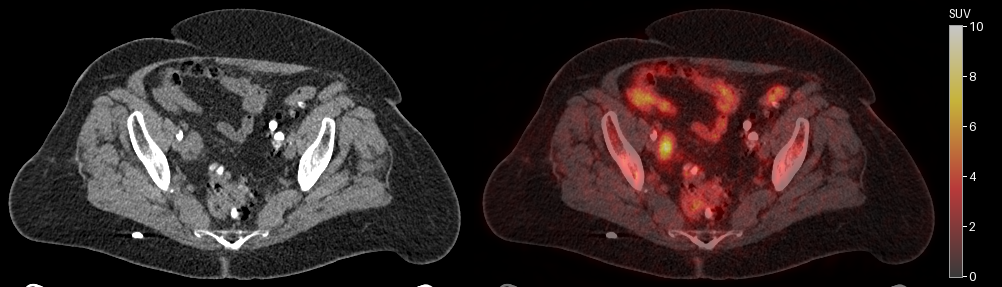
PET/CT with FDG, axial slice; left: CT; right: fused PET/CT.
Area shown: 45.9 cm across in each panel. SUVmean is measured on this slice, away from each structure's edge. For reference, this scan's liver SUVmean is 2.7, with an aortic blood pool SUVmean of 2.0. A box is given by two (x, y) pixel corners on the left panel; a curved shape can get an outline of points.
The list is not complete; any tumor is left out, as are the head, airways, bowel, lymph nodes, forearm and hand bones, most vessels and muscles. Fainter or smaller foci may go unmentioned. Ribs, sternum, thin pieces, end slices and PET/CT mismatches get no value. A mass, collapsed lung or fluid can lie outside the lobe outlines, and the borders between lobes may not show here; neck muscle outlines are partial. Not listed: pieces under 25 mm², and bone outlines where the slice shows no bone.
Pelvis.
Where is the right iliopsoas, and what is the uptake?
At (126, 96)-(173, 148); SUVmean 1.2.
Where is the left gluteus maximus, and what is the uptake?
Outline (374, 181) (379, 182) (385, 192) (385, 200) (379, 205) (325, 218) (285, 240) (274, 238) (275, 230) (309, 202) (330, 198); SUVmean 0.7.
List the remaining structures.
Left external iliac vein: (285, 144)-(294, 158)
Sacrum: (195, 230)-(267, 248); SUVmean 1.5
Right gluteus minimus: outline (115, 110) (122, 112) (128, 140) (143, 169) (138, 168) (121, 151) (112, 118); SUVmean 1.0
Right gluteus medius: outline (97, 110) (107, 115) (111, 145) (117, 154) (156, 190) (156, 197) (149, 197) (123, 181) (101, 180) (89, 171) (84, 160) (81, 129) (88, 116); SUVmean 1.0
Left gluteus minimus: (323, 118)-(353, 177); SUVmean 0.9
Right external iliac artery: (177, 130)-(182, 138)
Left iliac artery: (288, 130)-(294, 143)
Right gluteus maximus: outline (91, 178) (116, 184) (164, 207) (193, 232) (196, 242) (178, 242) (147, 223) (97, 205) (86, 189); SUVmean 0.8
Right hip bone: (128, 112)-(168, 189); SUVmean 2.8
Right external iliac vein: (172, 139)-(184, 151)
Left gluteus medius: (314, 122)-(382, 197); SUVmean 0.8
Left ilium: (298, 118)-(334, 189); SUVmean 2.6
Left iliopsoas: (294, 98)-(341, 151); SUVmean 1.4
There is increased uptake outside the named organs at (157, 89)-(181, 105), (185, 135)-(198, 159), (243, 85)-(258, 110), (295, 87)-(308, 101), (185, 101)-(194, 110) and (217, 200)-(227, 210) (highest among them: peak SUV 8.7 in this picture).